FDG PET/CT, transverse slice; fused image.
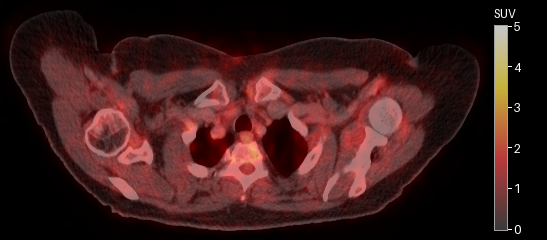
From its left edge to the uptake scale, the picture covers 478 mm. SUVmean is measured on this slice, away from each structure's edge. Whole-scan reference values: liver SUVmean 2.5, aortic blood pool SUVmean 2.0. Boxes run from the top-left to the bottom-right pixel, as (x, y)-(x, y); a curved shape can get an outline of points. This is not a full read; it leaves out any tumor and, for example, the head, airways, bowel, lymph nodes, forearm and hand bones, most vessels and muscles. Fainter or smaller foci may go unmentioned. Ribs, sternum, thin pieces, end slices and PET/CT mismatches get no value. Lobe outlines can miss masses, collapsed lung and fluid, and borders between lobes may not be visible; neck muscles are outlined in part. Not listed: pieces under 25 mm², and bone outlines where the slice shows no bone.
Level of the thoracic inlet.
Left upper lobe, (264, 120)-(305, 173), SUVmean 0.5, well below the liver. The right upper lobe is at (192, 130)-(229, 164). The left thyroid lobe is at (247, 106)-(251, 112). Left deep back muscles, (250, 179)-(280, 203), SUVmean 1.1. Right deep back muscles (210, 177)-(240, 200): SUVmean 1.0. The left clavicle is at (255, 78)-(280, 101), SUVmean 1.4. Right clavicle (195, 81)-(228, 106): SUVmean 1.1. Left humerus, (369, 98)-(400, 134), SUVmean 0.7. Right humerus (85, 108)-(129, 156): SUVmean 0.9. Left scapula outline (369, 125) (385, 134) (387, 140) (370, 152) (363, 191) (350, 196) (351, 177) (345, 173) (340, 175) (325, 200) (329, 177) (352, 161): SUVmean 1.0. Right scapula (116, 142)-(152, 164) and (110, 178)-(137, 199): SUVmean 1.3. The vertebra is at (214, 144)-(267, 189), SUVmean 1.9. Right ribs at (183, 128)-(195, 143) and (189, 164)-(211, 176). The left ribs are at (289, 113)-(306, 135) and (298, 144)-(322, 173).